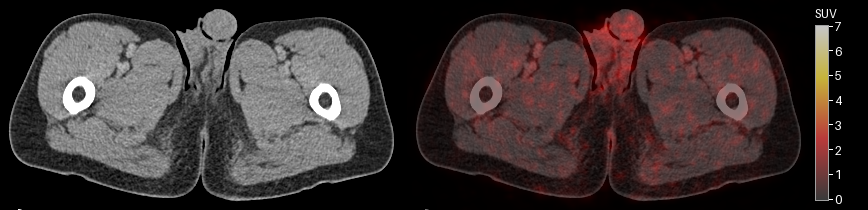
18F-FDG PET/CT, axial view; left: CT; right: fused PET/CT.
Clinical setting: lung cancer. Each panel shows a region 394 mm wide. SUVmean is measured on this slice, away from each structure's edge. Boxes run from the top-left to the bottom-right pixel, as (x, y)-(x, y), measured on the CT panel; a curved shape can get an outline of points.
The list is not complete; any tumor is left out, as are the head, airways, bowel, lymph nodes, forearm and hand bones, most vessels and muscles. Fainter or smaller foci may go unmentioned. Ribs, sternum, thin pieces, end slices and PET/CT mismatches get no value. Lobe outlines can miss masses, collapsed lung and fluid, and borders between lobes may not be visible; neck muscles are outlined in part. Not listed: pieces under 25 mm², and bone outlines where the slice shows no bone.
Level of the upper thighs, below the pelvic bones.
Anatomy and uptake:
Left gluteus maximus: (235, 129)-(350, 182); SUVmean 0.5
Right gluteus maximus: (54, 121)-(163, 174); SUVmean 0.4
Left femur: (310, 83)-(340, 119); SUVmean 0.6
Right femur: (63, 76)-(94, 113); SUVmean 0.5